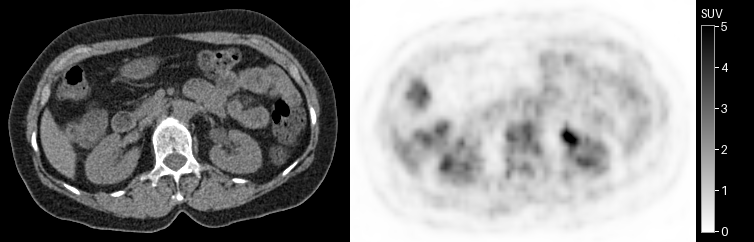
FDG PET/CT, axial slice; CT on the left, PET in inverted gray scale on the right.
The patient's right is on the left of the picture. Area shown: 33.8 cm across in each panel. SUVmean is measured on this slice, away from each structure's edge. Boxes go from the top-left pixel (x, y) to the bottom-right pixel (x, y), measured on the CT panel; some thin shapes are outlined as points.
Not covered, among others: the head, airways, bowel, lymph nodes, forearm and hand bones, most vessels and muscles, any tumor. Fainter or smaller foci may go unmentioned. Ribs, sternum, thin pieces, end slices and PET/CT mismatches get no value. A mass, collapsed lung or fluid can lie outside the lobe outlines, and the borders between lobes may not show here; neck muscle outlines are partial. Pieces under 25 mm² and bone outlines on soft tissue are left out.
Abdomen.
On this slice:
- Left kidney: (210, 130) to (261, 172); SUVmean 2.3
- Right kidney: (85, 133) to (139, 183); SUVmean 2.4
- Liver: (40, 110) to (75, 177); SUVmean 1.6
- Pancreas: (136, 98) to (161, 117); SUVmean 1.4
- Stomach: (122, 58) to (156, 78); SUVmean 0.3
- Aorta: (173, 99) to (192, 120); SUVmean 1.6
- Inferior vena cava: (142, 110) to (159, 123)
- Left deep back muscles: (183, 175) to (246, 207); SUVmean 0.8
- Right deep back muscles: (103, 181) to (172, 215); SUVmean 0.8
- Vertebra: (148, 118) to (201, 184) and (177, 193) to (182, 200); SUVmean 2.5
- Right ribs: (31, 133) to (36, 149) and (63, 184) to (78, 194) and (111, 191) to (122, 195)
- Left ribs: (310, 107) to (315, 123) and (283, 162) to (296, 174) and (233, 179) to (247, 181)
Increased uptake in or close to the left kidney lies at (213, 130) to (226, 144); peak above SUV 5, the top of the scale.